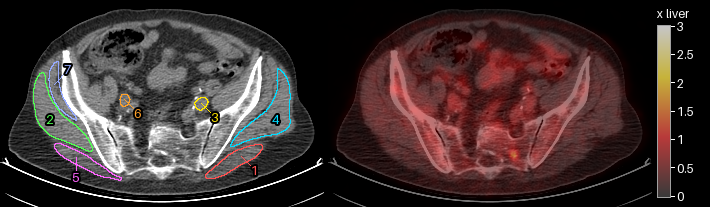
18F-FDG PET/CT, transverse slice; CT on the left, PET fused with CT on the right.
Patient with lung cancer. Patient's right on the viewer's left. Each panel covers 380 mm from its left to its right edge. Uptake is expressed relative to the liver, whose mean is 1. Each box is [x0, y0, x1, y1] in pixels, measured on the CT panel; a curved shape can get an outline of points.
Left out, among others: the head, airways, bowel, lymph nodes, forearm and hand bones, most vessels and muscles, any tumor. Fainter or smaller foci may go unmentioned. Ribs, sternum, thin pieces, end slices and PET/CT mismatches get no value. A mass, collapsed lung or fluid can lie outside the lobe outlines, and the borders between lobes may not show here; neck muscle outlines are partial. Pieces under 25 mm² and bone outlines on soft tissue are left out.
The slice passes through the pelvis.
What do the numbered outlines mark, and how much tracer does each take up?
1: left gluteus maximus, about 0.3 x liver
2: right gluteus medius, about 0.4 x liver
3: left iliac vein
4: left gluteus medius, about 0.3 x liver
5: right gluteus maximus, about 0.3 x liver
6: right iliac vein
7: right gluteus minimus, about 0.4 x liver
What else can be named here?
Left iliac artery: [194, 87, 200, 92]
Right iliac artery: [134, 89, 142, 97]
Left paraspinal muscles: [177, 172, 188, 178]
Right paraspinal muscles: [135, 171, 154, 179]
Left gluteus minimus: outline 268,62 276,67 271,97 262,111 245,120 260,97 262,70; about 0.3 x liver
Left iliopsoas muscle: outline 253,56 256,56 256,60 240,96 231,106 216,108 204,93 203,84 216,80 225,86 245,70; about 0.3 x liver
Right iliopsoas muscle: [76, 70, 116, 113]; about 0.5 x liver
Left iliac bone: outline 260,57 261,81 257,102 239,122 217,158 204,167 201,161 214,124 212,117 232,106 242,96; about 0.6 x liver
Right iliac bone: outline 63,51 68,52 80,97 108,122 106,129 116,148 119,172 112,171 103,163 84,123 63,97; about 0.8 x liver
Sacrum: [108, 118, 212, 178]; about 0.6 x liver